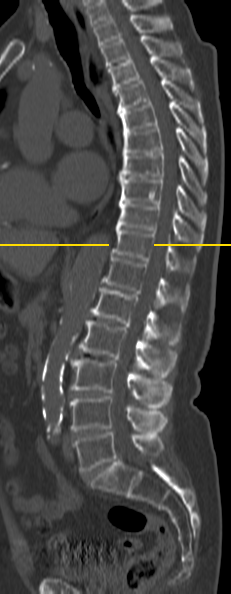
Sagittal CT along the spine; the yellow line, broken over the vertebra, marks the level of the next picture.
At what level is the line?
Level: T11.
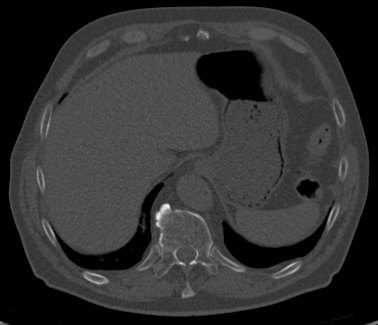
CT, axial slice, bone window.
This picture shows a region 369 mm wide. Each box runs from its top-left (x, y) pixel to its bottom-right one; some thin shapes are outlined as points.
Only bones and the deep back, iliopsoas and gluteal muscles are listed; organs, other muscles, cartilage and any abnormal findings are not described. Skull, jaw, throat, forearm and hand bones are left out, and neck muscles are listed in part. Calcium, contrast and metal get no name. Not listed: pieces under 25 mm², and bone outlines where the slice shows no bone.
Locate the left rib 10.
At (273, 261) to (301, 277).
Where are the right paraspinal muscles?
At (114, 273) to (180, 297).
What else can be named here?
Part of T10: (182, 284) to (193, 297)
T11: (154, 208) to (216, 277)
Right rib 10: (82, 272) to (107, 283)
Right rib 9: (42, 218) to (55, 243)
Left rib 8: (339, 155) to (347, 178)
Left paraspinal muscles: (196, 270) to (258, 294)
Left rib 11: (212, 248) to (246, 271)
Right rib 8: (36, 165) to (44, 190)
Left rib 9: (327, 204) to (338, 229)
Right rib 11: (136, 246) to (159, 271)
Right rib 7: (40, 104) to (52, 135)
Left rib 7: (333, 99) to (344, 126)